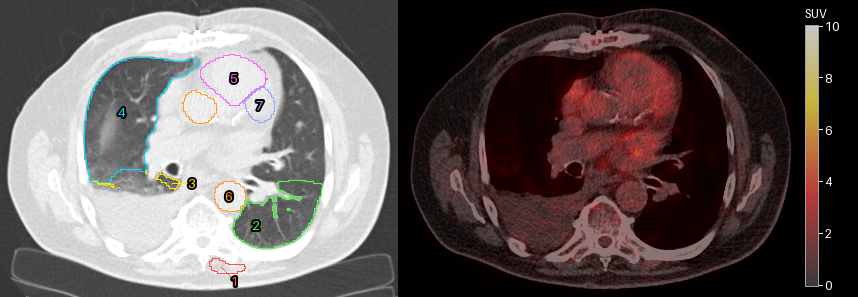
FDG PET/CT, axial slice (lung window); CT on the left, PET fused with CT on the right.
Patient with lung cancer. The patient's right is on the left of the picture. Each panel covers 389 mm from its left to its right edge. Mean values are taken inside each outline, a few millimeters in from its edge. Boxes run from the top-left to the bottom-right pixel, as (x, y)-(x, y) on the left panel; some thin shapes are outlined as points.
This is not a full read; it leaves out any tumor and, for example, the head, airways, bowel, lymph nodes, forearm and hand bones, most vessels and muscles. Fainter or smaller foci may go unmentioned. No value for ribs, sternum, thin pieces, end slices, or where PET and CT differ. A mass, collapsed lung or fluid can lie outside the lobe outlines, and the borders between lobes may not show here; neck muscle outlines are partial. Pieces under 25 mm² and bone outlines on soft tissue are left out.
Chest.
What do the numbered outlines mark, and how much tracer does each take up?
1: left deep back muscles, SUVmean 0.5
2: left lower lobe, SUVmean 0.5
3: right lower lobe
4: right upper lobe, SUVmean 0.6
5: right ventricle, SUVmean 2.0
6: aorta, SUVmean 1.7
7: myocardium
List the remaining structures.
Right middle lobe: (111, 170)-(173, 192)
Left upper lobe: (252, 47)-(324, 183); SUVmean 0.6
Right atrium: (161, 83)-(180, 111); SUVmean 2.9
Pulmonary artery: (151, 137)-(200, 165); SUVmean 1.4
Right deep back muscles: (160, 257)-(197, 273); SUVmean 0.6
Left scapula: (335, 170)-(359, 209)
Right scapula: outline (53, 170) (58, 175) (64, 197) (72, 205) (81, 221) (73, 217) (60, 193) (49, 186) (48, 175)
Sternum: (179, 30)-(220, 51)
Vertebrae (parts of two levels): (172, 197)-(237, 262) and (198, 257)-(208, 267); SUVmean 1.3
Right ribs: (78, 135)-(85, 183) and (81, 198)-(94, 225) and (145, 233)-(185, 261) and (106, 238)-(127, 256)
Left ribs: (294, 57)-(321, 97) and (325, 126)-(331, 154) and (322, 174)-(331, 206) and outline (227, 228) (239, 242) (259, 251) (284, 249) (308, 234) (310, 237) (293, 256) (245, 259) (222, 243) (221, 235)